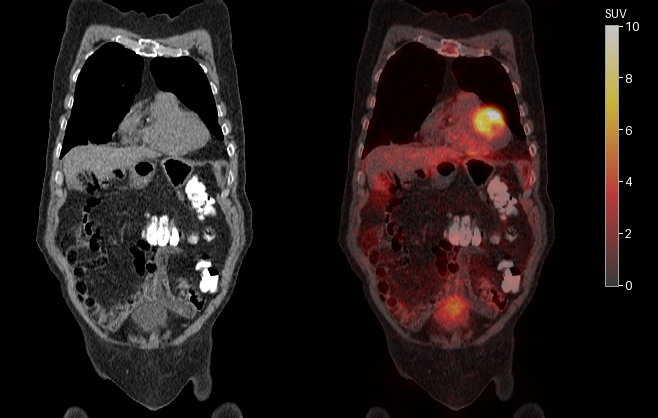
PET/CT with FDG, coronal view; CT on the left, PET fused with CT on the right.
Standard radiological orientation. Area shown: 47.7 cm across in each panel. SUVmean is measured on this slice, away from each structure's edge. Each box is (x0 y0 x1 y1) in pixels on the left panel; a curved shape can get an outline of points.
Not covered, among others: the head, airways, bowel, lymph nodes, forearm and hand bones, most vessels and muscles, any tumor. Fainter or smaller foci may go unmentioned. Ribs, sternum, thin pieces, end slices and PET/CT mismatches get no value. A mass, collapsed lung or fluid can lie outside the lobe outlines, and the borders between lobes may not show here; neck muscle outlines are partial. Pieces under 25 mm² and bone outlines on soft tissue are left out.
The plane lies in the front part of the trunk.
Structures:
- Urinary bladder: (133 306 164 331); peak SUV 5.3 in this picture
- Liver: (63 144 158 188); SUVmean about 1.9
- Right middle lobe: (60 109 127 155); SUVmean about 0.4, well below the liver
- Left upper lobe: (150 56 222 140); SUVmean about 0.4, well below the liver
- Right upper lobe: (72 43 141 113); SUVmean about 0.3, well below the liver
- Stomach: (161 157 193 186) and (128 159 155 186); SUVmean about 0.7, well below the liver
- Myocardium: (173 112 209 151); SUVmean about 6.3, well above the liver
- Right atrium: (118 107 141 140); SUVmean about 1.1, below the liver
- Left ventricle: (182 122 204 145); SUVmean about 3.4, above the liver
- Right ventricle: (139 97 186 153) and (137 116 139 119); SUVmean about 2.3, above the liver
- Pulmonary artery: (156 92 172 96)
- Sternum: (133 39 158 57)
- Right ribs: (112 37 116 40) and (85 52 92 59) and (72 69 78 81) and (68 97 72 108) and (61 120 66 128) and (56 144 60 155) and (55 171 58 181)
- Left ribs: (181 51 188 55) and (201 64 207 72) and (210 82 216 93) and (218 107 221 115) and (222 124 227 134) and (227 144 233 155) and (228 171 232 183)
On PET there is increased uptake at (142 298 161 318), in or next to the urinary bladder (peak SUV 5.3 in this picture).